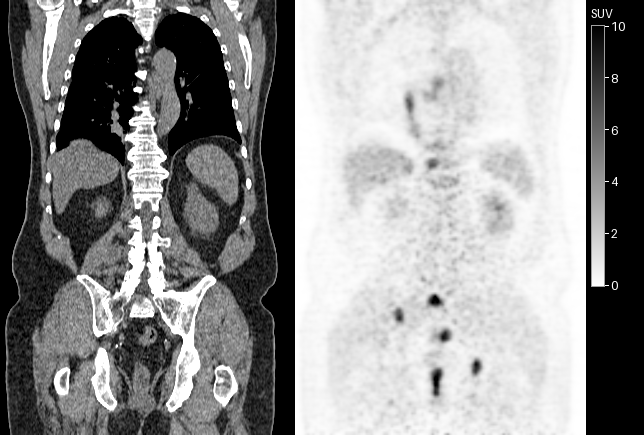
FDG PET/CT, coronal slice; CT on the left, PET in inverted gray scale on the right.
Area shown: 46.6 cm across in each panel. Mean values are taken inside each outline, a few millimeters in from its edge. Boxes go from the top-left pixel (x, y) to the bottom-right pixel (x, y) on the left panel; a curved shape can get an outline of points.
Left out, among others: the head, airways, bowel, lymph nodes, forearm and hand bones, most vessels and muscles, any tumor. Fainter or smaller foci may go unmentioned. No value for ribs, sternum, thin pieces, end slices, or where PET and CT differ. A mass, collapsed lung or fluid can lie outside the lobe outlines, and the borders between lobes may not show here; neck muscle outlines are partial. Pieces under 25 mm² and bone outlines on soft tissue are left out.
The plane lies in the back part of the trunk.
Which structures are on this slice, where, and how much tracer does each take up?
[{"structure": "left kidney", "location": "(184, 189) to (217, 233)", "uptake": "SUVmean about 2.6, similar to the liver"}, {"structure": "right kidney", "location": "(92, 199) to (108, 216)"}, {"structure": "liver", "location": "(52, 139) to (119, 213)", "uptake": "SUVmean about 2.3"}, {"structure": "left lower lobe", "location": "(168, 62) to (240, 153)", "uptake": "SUVmean about 0.5, well below the liver"}, {"structure": "right lower lobe", "location": "(56, 67) to (136, 162)", "uptake": "SUVmean about 0.5, well below the liver"}, {"structure": "left upper lobe", "location": "(155, 13) to (222, 65)", "uptake": "SUVmean about 0.5, well below the liver"}, {"structure": "right upper lobe", "location": "(71, 17) to (140, 80)", "uptake": "SUVmean about 0.6, well below the liver"}, {"structure": "spleen", "location": "(185, 144) to (237, 205)", "uptake": "SUVmean about 1.9, below the liver"}, {"structure": "aorta", "location": "(153, 49) to (180, 134)", "uptake": "SUVmean about 1.5, below the liver"}, {"structure": "right deep back muscles", "location": "(111, 257) to (123, 271)"}, {"structure": "right gluteus maximus", "location": "(35, 336) to (50, 378) and (45, 394) to (50, 404)", "uptake": "SUVmean about 1.2"}, {"structure": "left gluteus medius", "location": "(198, 283) to (247, 365)", "uptake": "SUVmean about 1.1"}, {"structure": "right gluteus medius", "location": "(43, 279) to (89, 357)", "uptake": "SUVmean about 1.3"}, {"structure": "left gluteus minimus", "location": "(200, 347) to (211, 359)"}, {"structure": "left psoas", "location": "(163, 204) to (176, 233)"}, {"structure": "right psoas", "location": "(123, 197) to (130, 218)"}, {"structure": "left ilium, acetabulum and ischium", "location": "outline (204, 276) (213, 276) (216, 280) (204, 292) (195, 311) (192, 344) (197, 352) (199, 365) (197, 372) (191, 379) (192, 387) (186, 398) (181, 401) (180, 406) (175, 410) (168, 411) (165, 403) (173, 391) (176, 364) (184, 342) (181, 335) (174, 333) (179, 320) (179, 311) (184, 305) (182, 292) (193, 289)", "uptake": "SUVmean about 1.1 outside the focus"}, {"structure": "right ilium", "location": "(76, 274) to (109, 336)", "uptake": "SUVmean about 1.3 outside the focus"}, {"structure": "right hip bone", "location": "(92, 347) to (116, 410)", "uptake": "SUVmean about 1.1"}, {"structure": "sacrum", "location": "(153, 291) to (183, 331) and (106, 289) to (133, 329) and (130, 298) to (153, 316)", "uptake": "SUVmean about 1.6 outside the focus"}, {"structure": "right clavicle", "location": "(91, 0) to (97, 1)"}, {"structure": "left femur", "location": "(214, 366) to (236, 406)", "uptake": "SUVmean about 0.7"}, {"structure": "right femur", "location": "(54, 367) to (69, 396)", "uptake": "SUVmean about 0.6"}, {"structure": "right humerus", "location": "(36, 0) to (63, 8)", "uptake": "SUVmean about 0.9"}, {"structure": "left scapula", "location": "(239, 34) to (250, 87) and (224, 0) to (240, 21)", "uptake": "SUVmean about 1.2"}, {"structure": "right scapula", "location": "(42, 6) to (62, 98) and (74, 0) to (80, 5)", "uptake": "SUVmean about 1.0"}, {"structure": "vertebrae (parts of 17 levels)", "location": "(126, 0) to (129, 5) and (132, 0) to (154, 8) and (135, 9) to (153, 21) and (137, 22) to (152, 35) and (145, 37) to (150, 40) and (137, 71) to (145, 74) and (137, 75) to (144, 80) and (134, 88) to (140, 93) and (144, 101) to (146, 104) and (130, 107) to (153, 121) and (134, 107) to (138, 110) and (129, 122) to (154, 136) and (125, 135) to (164, 155) and (128, 156) to (166, 173) and (130, 174) to (166, 190) and (134, 193) to (160, 209) and (129, 216) to (140, 230) and (153, 216) to (159, 228) and (138, 232) to (140, 243) and (128, 232) to (145, 263) and (148, 232) to (169, 263) and (128, 247) to (144, 280) and outline (158, 251) (161, 253) (164, 267) (162, 267) (160, 263) (157, 266) (157, 275) (153, 280) (147, 262) (150, 262) (154, 266) (157, 260) and (124, 272) to (138, 288) and (148, 272) to (172, 288)", "uptake": "SUVmean about 2.1 away from the foci"}, {"structure": "right ribs", "location": "(104, 9) to (131, 16) and (85, 24) to (91, 31) and (74, 39) to (79, 46) and (69, 54) to (73, 63) and (65, 71) to (69, 80) and (62, 86) to (66, 95) and (59, 103) to (63, 111) and (55, 120) to (58, 130) and (50, 142) to (54, 153) and (46, 172) to (49, 181) and (46, 206) to (50, 213)"}, {"structure": "left ribs", "location": "(177, 7) to (188, 12) and (200, 15) to (207, 21) and (214, 28) to (219, 35) and (221, 45) to (225, 53) and (224, 62) to (230, 70) and (229, 81) to (233, 89) and (231, 99) to (236, 110) and (237, 122) to (241, 132) and (242, 146) to (245, 156) and (246, 178) to (250, 188) and (240, 216) to (244, 222)"}]
On PET there is increased uptake at (199, 206) to (206, 211), in or next to the left kidney (peak SUV 5.3 in this picture).
Focal uptake at the edge of the sacrum, at (132, 294) to (147, 306): peak over SUV 10, where the scale ends. Focal uptake in the left hip bone around the acetabulum, at (176, 360) to (185, 374): peak SUV 9.5 in this picture. There is a focus of increased uptake in the right ilium (peak SUV 8.5 in this picture), at (99, 307) to (108, 321). There is a focus of increased uptake in the right lung field, in or next to the right lower lobe (peak SUV 6.7 in this picture), at (110, 92) to (118, 113). There is a focus of increased uptake in the spine (peak SUV 6.6 in this picture), at (132, 159) to (142, 168). Focal uptake in the chest, near the midline, next to the spine, at (129, 79) to (148, 98): peak SUV 4.9 in this picture.
There is also increased uptake at (135, 367) to (147, 396) and (142, 328) to (155, 342) (highest among them: peak over SUV 10, where the scale ends), outside the named organs.